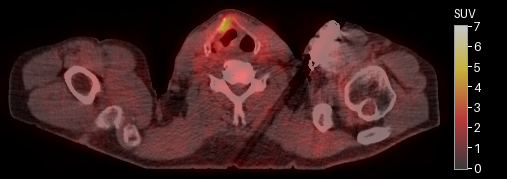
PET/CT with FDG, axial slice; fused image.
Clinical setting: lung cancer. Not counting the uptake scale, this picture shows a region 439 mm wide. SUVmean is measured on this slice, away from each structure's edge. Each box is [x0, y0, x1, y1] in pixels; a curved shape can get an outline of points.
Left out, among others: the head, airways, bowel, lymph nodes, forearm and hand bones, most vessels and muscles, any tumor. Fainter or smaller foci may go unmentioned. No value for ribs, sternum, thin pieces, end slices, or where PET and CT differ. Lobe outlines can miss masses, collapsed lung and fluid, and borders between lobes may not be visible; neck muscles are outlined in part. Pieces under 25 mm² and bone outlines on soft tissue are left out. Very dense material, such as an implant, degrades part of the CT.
The slice passes through the middle of the neck.
Left deep back muscles (part), [247, 100, 265, 120], SUVmean 1.0. Right deep back muscles (part) at [207, 107, 225, 123]. The left clavicle is at [307, 17, 340, 70] and [312, 102, 331, 130], SUVmean 1.1. The right clavicle is at [124, 125, 140, 145]. The left humerus is at [344, 64, 395, 120], SUVmean 0.8. Right humerus, [65, 66, 100, 105], SUVmean 1.0. The left scapula is at [358, 127, 388, 145], SUVmean 0.5. Right scapula: [95, 106, 122, 128]. Cervical vertebrae (parts of two levels): [226, 61, 249, 73] and outline 250,67 254,71 253,80 268,75 265,86 250,93 240,103 243,116 237,114 237,122 233,122 235,103 223,91 210,88 209,75 222,80 232,94 240,97 252,81 232,83 224,79 223,72 228,69 235,80 242,80.
A focus of increased uptake lies in the middle of the neck, right of the midline, in front of the spine, at [217, 16, 233, 34]; peak SUV 4.9 in this picture.